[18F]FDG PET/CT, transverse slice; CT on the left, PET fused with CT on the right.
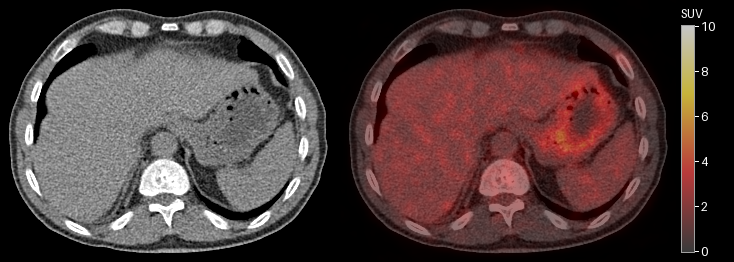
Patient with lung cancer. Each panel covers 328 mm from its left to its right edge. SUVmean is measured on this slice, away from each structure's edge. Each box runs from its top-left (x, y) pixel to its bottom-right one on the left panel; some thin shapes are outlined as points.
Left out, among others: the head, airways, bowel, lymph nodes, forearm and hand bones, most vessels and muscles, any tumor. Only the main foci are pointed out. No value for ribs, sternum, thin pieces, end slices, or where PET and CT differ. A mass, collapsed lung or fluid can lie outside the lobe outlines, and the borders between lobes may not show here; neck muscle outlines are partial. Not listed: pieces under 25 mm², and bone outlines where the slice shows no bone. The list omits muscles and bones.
Lower chest and upper abdomen.
Liver, (33, 51) to (253, 221), SUVmean 2.0. Left lower lobe: outline (281, 193) (263, 212) (247, 218) (227, 218) (211, 209) (204, 199) (231, 213) (244, 214) (258, 210) and (268, 60) to (283, 81). Right middle lobe at outline (84, 45) (90, 46) (89, 52) (60, 70) (47, 83) (43, 94) (44, 113) (36, 125) (40, 91) (53, 69) (73, 49). Left upper lobe at (239, 39) to (272, 62). Spleen (216, 122) to (295, 210): SUVmean 1.8. The stomach is at (177, 73) to (278, 164), SUVmean 2.7; within 1 cm of its outline or inside it: peak SUV 4.9 in this picture. Aorta (151, 131) to (176, 156): SUVmean 1.5.